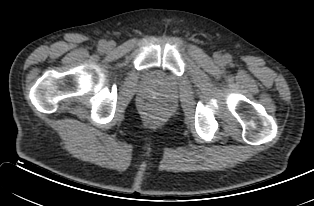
Transverse CT slice, soft-tissue window.
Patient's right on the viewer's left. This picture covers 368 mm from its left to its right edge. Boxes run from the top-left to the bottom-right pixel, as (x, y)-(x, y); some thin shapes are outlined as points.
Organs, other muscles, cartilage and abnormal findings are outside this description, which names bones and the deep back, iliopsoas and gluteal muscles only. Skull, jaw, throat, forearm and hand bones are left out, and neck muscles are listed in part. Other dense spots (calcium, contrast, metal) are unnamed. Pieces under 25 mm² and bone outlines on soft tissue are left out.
The slice passes through the pelvis.
| Structure | Location |
|---|---|
| left ischium | (195, 102)-(217, 140) |
| left pubic bone | (163, 43)-(183, 75) |
| right ischium | (90, 85)-(116, 123) |
| right pubic bone | (134, 42)-(159, 69) |
| left femur | (224, 92)-(276, 144) |
| right femur | (29, 63)-(104, 112) |
| left gluteus maximus | (163, 145)-(255, 171) |
| right gluteus maximus | (49, 120)-(129, 169) |
| left iliopsoas | (236, 71)-(257, 94) |
| right iliopsoas | (64, 48)-(88, 62) |